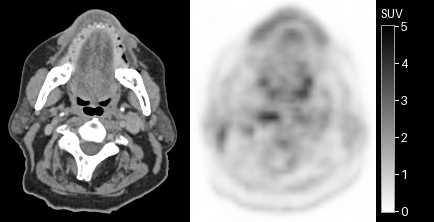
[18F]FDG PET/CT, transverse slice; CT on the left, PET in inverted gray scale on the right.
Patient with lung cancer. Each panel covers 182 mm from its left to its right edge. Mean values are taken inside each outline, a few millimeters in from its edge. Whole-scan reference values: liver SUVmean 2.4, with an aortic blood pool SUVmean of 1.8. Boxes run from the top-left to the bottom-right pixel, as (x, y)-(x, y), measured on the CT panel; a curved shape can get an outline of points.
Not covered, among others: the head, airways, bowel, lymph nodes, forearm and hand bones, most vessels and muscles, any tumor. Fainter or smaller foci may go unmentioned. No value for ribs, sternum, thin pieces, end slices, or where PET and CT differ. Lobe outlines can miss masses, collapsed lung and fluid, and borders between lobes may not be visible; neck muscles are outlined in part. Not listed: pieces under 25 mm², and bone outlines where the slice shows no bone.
Level of the upper cervical spine.
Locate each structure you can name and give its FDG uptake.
Structures:
Cervical vertebrae (parts of two levels): (79, 119)-(104, 141) and outline (62, 125) (74, 134) (85, 156) (95, 156) (107, 143) (117, 147) (117, 152) (101, 159) (89, 179) (78, 178) (78, 162) (62, 146) (64, 134) (58, 130) and (116, 136)-(127, 144) and (59, 137)-(63, 146); SUVmean 1.6
Focal uptake at the level of the upper neck, right of the midline, next to the spine, at (71, 113)-(87, 119): peak SUV 4.0 in this picture.